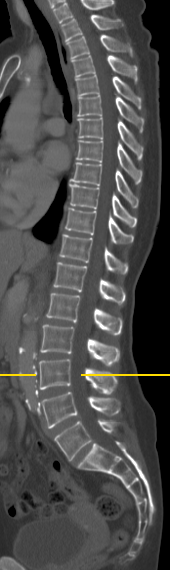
Sagittal CT along the spine; the yellow line, broken over the vertebra, marks the level of the next picture.
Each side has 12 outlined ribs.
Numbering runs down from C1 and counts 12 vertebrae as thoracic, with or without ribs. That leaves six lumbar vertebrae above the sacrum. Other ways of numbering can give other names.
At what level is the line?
The line crosses the L4 vertebral body.
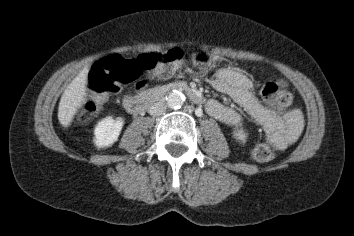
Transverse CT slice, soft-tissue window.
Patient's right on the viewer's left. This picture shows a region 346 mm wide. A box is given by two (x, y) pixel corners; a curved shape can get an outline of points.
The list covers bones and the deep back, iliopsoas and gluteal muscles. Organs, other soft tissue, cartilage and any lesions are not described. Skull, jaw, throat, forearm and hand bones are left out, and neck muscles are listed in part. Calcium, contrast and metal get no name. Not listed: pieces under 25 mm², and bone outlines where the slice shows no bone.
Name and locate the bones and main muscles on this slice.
On this slice:
- L4 vertebra: (149, 112)-(204, 188)
- Left deep back muscles: (181, 166)-(236, 204)
- Right deep back muscles: (110, 160)-(169, 201)
- Left psoas: (201, 119)-(228, 156)
- Right psoas: (120, 117)-(151, 150)